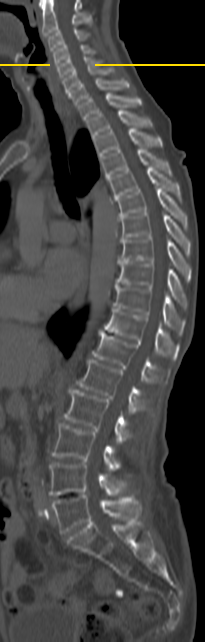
The yellow line on this side view shows where the following axial slice lies.
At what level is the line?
The slice is at C5.
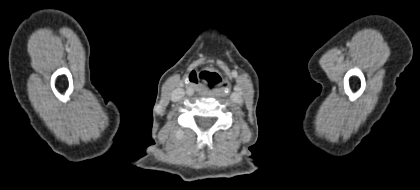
CT, axial slice, soft-tissue window.
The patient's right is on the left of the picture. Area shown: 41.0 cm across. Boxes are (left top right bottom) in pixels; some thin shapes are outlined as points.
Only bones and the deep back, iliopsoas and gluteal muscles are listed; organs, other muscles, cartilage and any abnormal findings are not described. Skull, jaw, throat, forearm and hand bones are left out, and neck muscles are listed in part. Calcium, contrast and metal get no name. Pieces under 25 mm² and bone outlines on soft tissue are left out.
The C5 vertebra is at (179 101 230 147). Left humerus at (344 67 364 101). The right humerus is at (51 67 72 102). Right deep back muscles (part): (180 147 187 152).